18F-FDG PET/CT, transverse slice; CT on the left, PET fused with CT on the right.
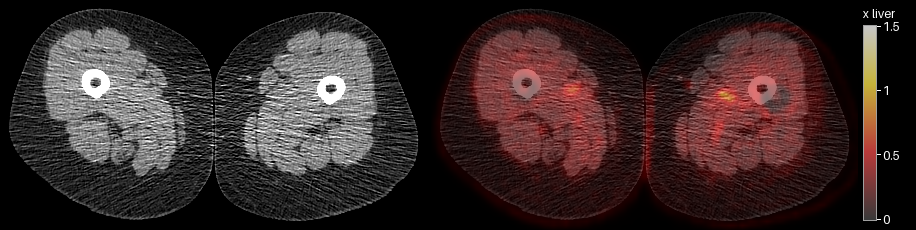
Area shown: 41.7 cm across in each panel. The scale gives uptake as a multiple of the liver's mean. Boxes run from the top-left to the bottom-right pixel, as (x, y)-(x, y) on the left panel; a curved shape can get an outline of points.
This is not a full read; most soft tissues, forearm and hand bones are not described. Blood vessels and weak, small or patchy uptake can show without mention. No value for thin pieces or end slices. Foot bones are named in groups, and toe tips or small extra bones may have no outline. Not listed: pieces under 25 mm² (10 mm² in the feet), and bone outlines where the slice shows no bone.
The slice passes through the thighs.
On this slice:
- Left femur: (316, 75)-(345, 104); about 0.3 x liver
- Right femur: (81, 68)-(110, 98); about 0.2 x liver